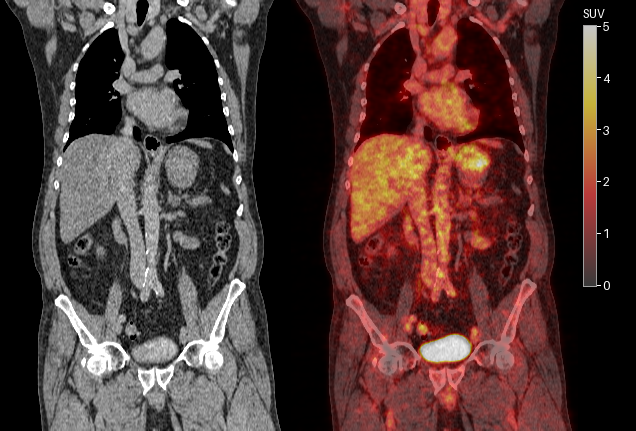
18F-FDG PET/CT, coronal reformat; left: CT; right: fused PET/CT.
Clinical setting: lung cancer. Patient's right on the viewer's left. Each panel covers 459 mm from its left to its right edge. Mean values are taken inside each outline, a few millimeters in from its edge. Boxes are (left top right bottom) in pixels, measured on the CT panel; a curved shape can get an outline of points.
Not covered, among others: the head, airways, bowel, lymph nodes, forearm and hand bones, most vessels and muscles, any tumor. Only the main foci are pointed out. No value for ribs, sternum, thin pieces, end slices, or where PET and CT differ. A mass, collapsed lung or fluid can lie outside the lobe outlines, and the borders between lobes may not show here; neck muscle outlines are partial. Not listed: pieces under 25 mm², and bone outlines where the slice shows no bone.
The plane lies in the middle of the trunk.
The left adrenal is at (166 189 179 205). Bladder (132 337 176 361): peak above the display maximum of SUV 5. Right kidney at (96 247 103 254). Liver (60 135 120 243) and (132 146 139 171) and (188 141 205 145): mean SUV 2.6. The lower lobe of the left lung is at (166 101 232 149), mean SUV 0.6. Lower lobe of the right lung, (65 107 120 147) and (134 127 139 140), mean SUV 0.5. Middle lobe of the right lung (75 84 118 111): mean SUV 0.8. Upper lobe of the left lung, (166 21 220 108), mean SUV 0.6. Upper lobe of the right lung, (75 28 123 95), mean SUV 0.5. Pancreas (185 195 210 205): mean SUV 1.1. Spleen at (221 186 229 192). Stomach with its contents, (165 144 198 186), mean SUV 2.7; in or next to it: peak above the display maximum of SUV 5. The left lobe of the thyroid is at (147 0 159 20), mean SUV 1.9. Right lobe of the thyroid, (126 0 135 21), mean SUV 1.8. Heart muscle (168 109 186 130): mean SUV 1.8. Left atrium (127 88 173 126): mean SUV 2.5. Right atrium at (127 118 132 123). The aorta is at (142 174 158 278) and (140 32 164 59), mean SUV 2.4. Left common iliac artery (152 277 163 295): mean SUV 2.0. Left iliac artery: (180 326 185 333). The right common iliac artery is at (140 279 151 301), mean SUV 2.2. Right iliac artery: (118 315 125 321). The left external iliac or femoral vein is at (179 332 186 342). The right iliac vein is at (115 322 121 333). Right common iliac vein: (136 283 139 286). IVC, (117 118 144 280), mean SUV 2.3. Portal or splenic vein at (182 193 188 198). The pulmonary artery is at (131 66 163 81), mean SUV 1.9. Left gluteus medius, (239 296 253 338), mean SUV 1.0. The left gluteus minimus is at (227 304 243 348), mean SUV 0.9. Right gluteus minimus (58 311 73 348): mean SUV 0.9. Left iliopsoas muscle (180 275 229 338) and (219 358 235 393): mean SUV 0.8. Right iliopsoas muscle, (73 287 118 340) and (76 375 93 400), mean SUV 0.9. Left iliac bone, acetabulum and pubis outline 235,277 245,286 229,307 226,321 224,322 222,338 217,343 217,346 207,350 200,364 187,364 184,361 176,361 172,367 170,379 165,384 165,389 163,389 157,381 156,369 164,369 173,364 189,341 194,339 209,340 215,320 227,301 230,283: mean SUV 1.1. Right pelvic bone around the acetabulum, outline 60,294 64,294 69,300 76,316 98,345 103,341 113,341 120,345 128,356 126,364 121,368 108,370 107,365 99,357 88,351 86,346 83,346 65,311 55,303, mean SUV 1.0. Right pubis, (138 369 153 394), mean SUV 1.6. The left clavicle is at (177 0 187 6). Right clavicle, (104 4 114 14), mean SUV 1.0. Left femur (204 349 222 370): mean SUV 0.7. Right femur, (87 356 106 376), mean SUV 0.6. The left humerus is at (227 0 234 5). Right ribs: (100 22 112 33) and (82 43 88 50) and (74 64 76 70) and (70 82 74 89) and (70 99 75 106) and (68 112 73 121) and (63 133 68 141) and (57 157 61 164) and (54 180 57 188). Left ribs: (179 17 190 25) and (202 37 208 44) and (214 60 218 66) and (218 79 221 85) and (221 94 224 100) and (223 107 228 115) and (227 126 232 134) and (233 150 236 160) and (236 176 240 183) and (237 204 242 215).